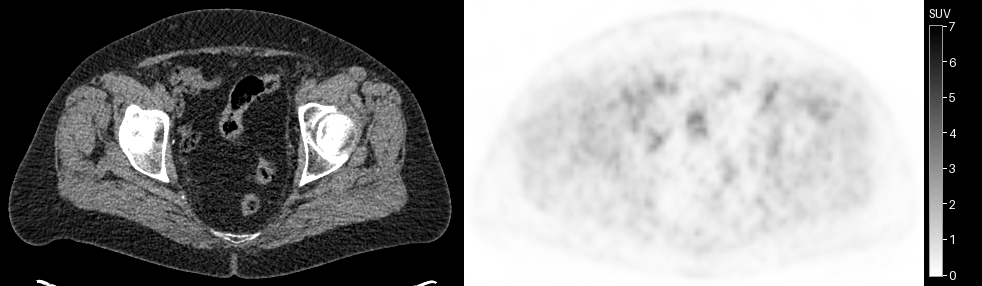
18F-FDG PET/CT, transverse slice; left: CT; right: PET, darker meaning more uptake.
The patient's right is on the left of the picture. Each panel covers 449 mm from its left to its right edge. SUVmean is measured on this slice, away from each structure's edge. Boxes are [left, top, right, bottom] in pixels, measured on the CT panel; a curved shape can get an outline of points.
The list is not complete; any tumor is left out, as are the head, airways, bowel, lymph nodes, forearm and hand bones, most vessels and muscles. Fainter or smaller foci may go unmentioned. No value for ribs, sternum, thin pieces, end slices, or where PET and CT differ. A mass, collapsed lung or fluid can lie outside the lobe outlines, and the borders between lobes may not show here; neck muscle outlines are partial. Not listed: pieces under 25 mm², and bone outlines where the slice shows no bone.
The slice passes through the pelvis.
Structures:
- Left external iliac or femoral artery: [305, 79, 315, 89]
- Right external iliac or femoral artery: [153, 84, 164, 94]
- Left external iliac or femoral vein: [295, 85, 308, 103]
- Right external iliac or femoral vein: [162, 93, 174, 109]
- Left gluteus maximus: [265, 171, 403, 244]; SUVmean about 0.8
- Right gluteus maximus: outline 67,171 82,178 131,185 172,205 208,233 208,243 200,247 189,246 121,215 73,203 61,189; SUVmean about 0.7
- Left gluteus medius: [359, 107, 400, 181]; SUVmean about 1.0
- Right gluteus medius: [56, 107, 100, 174]; SUVmean about 1.0
- Left gluteus minimus: outline 378,116 377,134 372,139 368,154 360,166 350,169 353,153 373,119; SUVmean about 1.1
- Right gluteus minimus: [95, 107, 127, 164]; SUVmean about 1.1
- Left iliopsoas: [310, 75, 357, 103]; SUVmean about 1.1
- Right iliopsoas: [110, 78, 164, 109]; SUVmean about 1.1
- Left ilium and acetabulum: [298, 102, 348, 186]; SUVmean about 1.2
- Right ilium and acetabulum: [119, 104, 169, 181]; SUVmean about 1.3
- Sacrum: [218, 233, 257, 243]
- Left femur: [317, 113, 353, 154]; SUVmean about 0.7